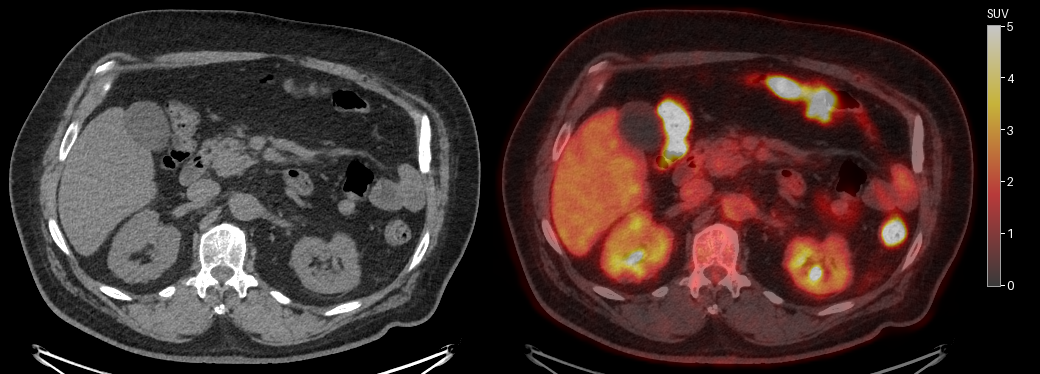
FDG PET/CT, transverse slice; left: CT; right: fused PET/CT.
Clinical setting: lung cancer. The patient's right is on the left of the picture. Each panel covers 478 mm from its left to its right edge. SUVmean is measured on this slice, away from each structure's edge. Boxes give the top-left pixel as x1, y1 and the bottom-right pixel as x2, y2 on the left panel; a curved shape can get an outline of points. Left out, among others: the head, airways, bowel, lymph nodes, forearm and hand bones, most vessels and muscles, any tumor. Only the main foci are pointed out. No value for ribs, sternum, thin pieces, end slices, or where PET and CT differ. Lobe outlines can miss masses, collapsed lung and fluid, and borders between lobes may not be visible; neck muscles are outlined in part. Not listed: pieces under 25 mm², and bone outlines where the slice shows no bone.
The slice passes through the abdomen.
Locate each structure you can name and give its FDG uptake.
On this slice:
- Gallbladder: x1=125 y1=100 x2=169 y2=150; SUVmean about 0.3
- Left kidney: x1=290 y1=234 x2=360 y2=293; SUVmean about 2.7
- Right kidney: x1=108 y1=210 x2=180 y2=283; SUVmean about 2.7
- Liver: x1=59 y1=107 x2=157 y2=255; SUVmean about 2.3
- Pancreas: x1=204 y1=137 x2=250 y2=175; SUVmean about 1.4
- Aorta: x1=230 y1=193 x2=260 y2=220; SUVmean about 1.8
- Inferior vena cava: x1=187 y1=179 x2=220 y2=201; SUVmean about 1.7
- Left deep back muscles: x1=230 y1=291 x2=313 y2=341; SUVmean about 0.4
- Right deep back muscles: x1=132 y1=291 x2=213 y2=336; SUVmean about 0.5
- Vertebrae (parts of two levels): x1=187 y1=225 x2=256 y2=296 and x1=216 y1=306 x2=222 y2=312; SUVmean about 1.7
- Right ribs: x1=60 y1=124 x2=76 y2=159 and x1=49 y1=220 x2=67 y2=253 and x1=101 y1=287 x2=129 y2=299 and x1=159 y1=287 x2=174 y2=295
- Left ribs: x1=421 y1=160 x2=429 y2=171 and x1=410 y1=233 x2=428 y2=268 and x1=271 y1=292 x2=288 y2=302 and x1=327 y1=303 x2=358 y2=314
On PET there is increased uptake at x1=305 y1=257 x2=310 y2=263 and x1=316 y1=266 x2=328 y2=281, in or next to the left kidney (highest among them: peak over SUV 5, where the scale ends). Increased uptake in or close to the right kidney lies at x1=130 y1=251 x2=150 y2=266; peak over SUV 5, where the scale ends.
There is also increased uptake at x1=275 y1=77 x2=341 y2=119 and x1=390 y1=220 x2=411 y2=243 (brightest of these: peak over SUV 5, where the scale ends), outside the named organs. Uptake is also increased at x1=165 y1=101 x2=196 y2=158 (peak over SUV 5, where the scale ends).